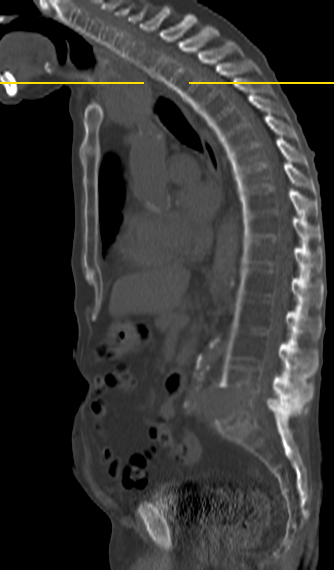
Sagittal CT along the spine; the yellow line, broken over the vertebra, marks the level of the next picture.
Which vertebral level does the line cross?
The line runs through the body of T3.
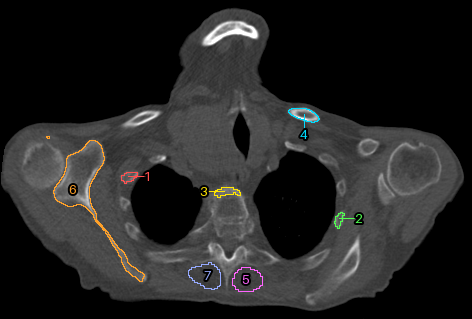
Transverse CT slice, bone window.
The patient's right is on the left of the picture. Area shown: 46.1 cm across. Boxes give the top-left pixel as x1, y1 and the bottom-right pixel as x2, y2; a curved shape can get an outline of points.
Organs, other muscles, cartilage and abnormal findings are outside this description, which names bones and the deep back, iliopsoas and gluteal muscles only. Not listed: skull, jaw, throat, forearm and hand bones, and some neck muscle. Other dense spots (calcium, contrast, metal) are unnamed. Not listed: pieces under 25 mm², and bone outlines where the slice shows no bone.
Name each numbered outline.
1: right rib 2
2: left rib 4
3: T2
4: left clavicle
5: left paraspinal muscles
6: right scapula
7: right paraspinal muscles
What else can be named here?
T3: x1=212 y1=196 x2=248 y2=220
Part of T4: x1=215 y1=222 x2=245 y2=238
Part of T5: outline 214,242 222,247 226,258 231,258 235,249 243,246 262,261 262,266 258,268 241,261 228,275 226,285 223,269 216,260 194,261 195,252 208,250 209,244
Left rib 1: x1=284 y1=141 x2=305 y2=151
Left rib 2: x1=318 y1=155 x2=336 y2=166
Left rib 3: x1=337 y1=181 x2=345 y2=195
Left rib 5: x1=303 y1=249 x2=330 y2=269 and x1=260 y1=251 x2=279 y2=262
Right rib 1: x1=151 y1=155 x2=165 y2=163
Right rib 3: x1=120 y1=198 x2=130 y2=209
Right rib 4: x1=126 y1=222 x2=139 y2=240 and x1=197 y1=223 x2=208 y2=230
Right rib 5: x1=147 y1=249 x2=191 y2=261
Right clavicle: x1=122 y1=110 x2=160 y2=128
Left humerus: x1=385 y1=142 x2=441 y2=196
Right humerus: x1=21 y1=138 x2=65 y2=189
Left scapula: outline 358,233 361,252 352,275 333,291 309,304 307,294 322,287 and x1=376 y1=172 x2=394 y2=203 and x1=357 y1=138 x2=379 y2=156